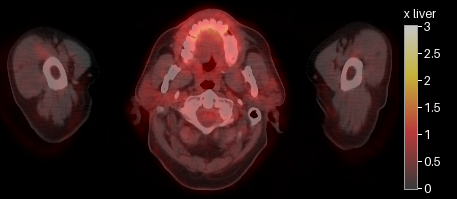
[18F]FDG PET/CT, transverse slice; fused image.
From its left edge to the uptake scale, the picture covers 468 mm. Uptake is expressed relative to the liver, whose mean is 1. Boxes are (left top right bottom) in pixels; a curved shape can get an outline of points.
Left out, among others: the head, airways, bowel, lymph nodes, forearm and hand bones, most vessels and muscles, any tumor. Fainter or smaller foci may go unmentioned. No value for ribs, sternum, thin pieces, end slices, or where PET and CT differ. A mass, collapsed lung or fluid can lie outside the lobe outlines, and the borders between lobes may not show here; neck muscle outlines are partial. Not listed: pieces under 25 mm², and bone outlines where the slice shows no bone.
Level of the upper cervical spine.
Anatomy and uptake:
Left humerus: (341 57 361 90)
Right humerus: (43 57 66 89)
Cervical vertebrae (parts of two levels): outline 208,90 220,98 230,100 232,106 229,121 220,125 223,119 220,109 215,105 215,99 210,95 203,96 194,115 203,127 213,127 205,133 188,121 188,116 178,108 185,105 181,101 184,98 197,96 and (202 97 212 107)